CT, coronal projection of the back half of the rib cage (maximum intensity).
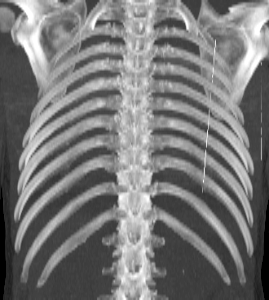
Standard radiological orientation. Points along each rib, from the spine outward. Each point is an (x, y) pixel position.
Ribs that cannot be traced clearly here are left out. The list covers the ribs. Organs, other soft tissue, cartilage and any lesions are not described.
Right rib 1: (111, 5) (91, 23)
Right rib 2: (110, 15)
Right rib 3: (110, 29) (90, 35)
Right rib 4: (109, 48) (88, 52)
Right rib 5: (108, 63) (87, 70)
Right rib 6: (106, 83) (85, 90) (63, 101)
Right rib 7: (105, 102) (84, 108) (63, 120)
Right rib 8: (105, 120) (84, 126) (63, 139)
Right rib 9: (105, 139) (84, 145) (63, 161)
Right rib 10: (105, 160) (84, 168) (63, 185)
Right rib 11: (105, 187) (84, 196) (63, 213)
Right rib 12: (105, 216) (84, 232) (63, 249)
Left rib 1: (169, 5) (189, 26)
Left rib 2: (169, 14)
Left rib 3: (168, 31) (189, 36)
Left rib 4: (167, 50) (188, 56)
Left rib 5: (166, 68) (186, 73)
Left rib 6: (164, 85) (185, 90) (205, 101)
Left rib 7: (163, 102) (184, 108) (205, 119)
Left rib 8: (163, 123) (184, 126) (205, 139)
Left rib 9: (163, 140) (184, 145) (205, 160)
Left rib 10: (163, 160) (184, 165) (205, 182)
Left rib 11: (163, 186) (184, 194) (205, 210)
Left rib 12: (163, 216) (184, 231) (205, 249)